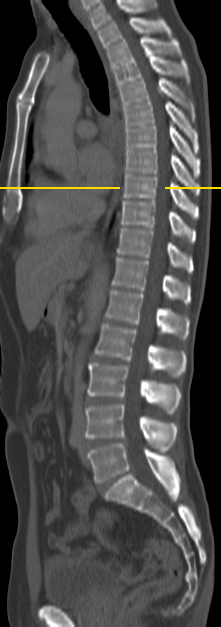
The yellow line on this side view shows where the following axial slice lies.
The slice is at T9.
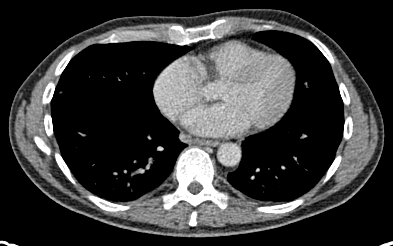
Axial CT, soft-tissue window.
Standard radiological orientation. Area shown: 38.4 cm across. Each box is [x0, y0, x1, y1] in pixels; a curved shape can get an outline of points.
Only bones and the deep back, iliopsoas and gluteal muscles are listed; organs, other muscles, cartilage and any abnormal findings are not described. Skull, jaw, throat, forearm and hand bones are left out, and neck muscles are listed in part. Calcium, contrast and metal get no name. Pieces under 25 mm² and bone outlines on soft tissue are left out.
[{"structure": "part of T8", "location": "[190, 212, 195, 225]"}, {"structure": "T9 vertebra", "location": "[162, 149, 227, 208]"}, {"structure": "left 5th rib", "location": "[312, 40, 334, 63]"}, {"structure": "left 6th rib", "location": "[339, 84, 349, 103]"}, {"structure": "left 7th rib", "location": "[344, 118, 351, 139]"}, {"structure": "left 8th rib", "location": "[324, 157, 340, 182]"}, {"structure": "left 9th rib", "location": "[258, 201, 300, 213]"}, {"structure": "right 4th rib", "location": "[110, 33, 115, 42]"}, {"structure": "right 5th rib", "location": "[56, 53, 70, 74]"}, {"structure": "right 6th rib", "location": "[44, 84, 54, 103]"}, {"structure": "right 7th rib", "location": "[45, 117, 52, 136]"}, {"structure": "right 8th rib", "location": "[56, 155, 74, 183]"}, {"structure": "right 9th rib", "location": "[90, 197, 127, 210]"}, {"structure": "sternum", "location": "[184, 25, 217, 43]"}, {"structure": "right scapula", "location": "[35, 138, 49, 153]"}, {"structure": "left deep back muscles", "location": "[199, 204, 251, 225]"}, {"structure": "right deep back muscles", "location": "[139, 203, 189, 225]"}]